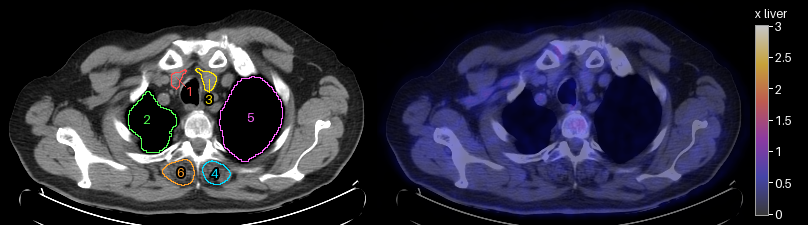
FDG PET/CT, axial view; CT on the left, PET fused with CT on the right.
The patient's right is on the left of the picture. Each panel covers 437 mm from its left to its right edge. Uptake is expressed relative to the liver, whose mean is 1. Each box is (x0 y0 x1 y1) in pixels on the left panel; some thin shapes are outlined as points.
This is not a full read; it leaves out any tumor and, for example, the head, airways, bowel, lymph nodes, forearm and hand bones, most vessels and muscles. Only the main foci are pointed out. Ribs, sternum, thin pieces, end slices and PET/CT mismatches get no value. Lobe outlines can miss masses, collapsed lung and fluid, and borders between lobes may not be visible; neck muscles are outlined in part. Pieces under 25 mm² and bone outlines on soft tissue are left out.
Level of the thoracic inlet.
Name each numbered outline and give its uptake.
1: right lobe of the thyroid
2: upper lobe of the right lung, about 0.2 x liver
3: left lobe of the thyroid
4: left paraspinal muscles, about 0.3 x liver
5: upper lobe of the left lung, about 0.2 x liver
6: right paraspinal muscles, about 0.3 x liver
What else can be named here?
Left clavicle: (208 50 227 67); about 0.4 x liver
Right clavicle: (155 49 182 69); about 0.4 x liver
Left scapula: outline 318,120 328,121 329,125 318,131 315,144 300,158 297,166 304,175 299,179 291,176 271,176 262,179 260,176 263,174 281,174 296,163 302,153 313,143 315,123
Right scapula: outline 67,125 77,132 94,153 122,167 101,161 92,162 87,167 89,185 79,185 80,171 75,161 75,152 69,145 57,139 58,129; about 0.4 x liver
Sternum: (176 40 216 55)
Vertebrae (parts of three levels): (194 112 201 114) and (185 115 211 137) and (168 142 192 162) and (197 142 224 161) and (190 153 199 166); about 0.7 x liver
Right ribs: (131 81 146 101) and (117 122 130 140) and outline 179,142 179,146 158,161 141,162 129,155 157,154
Left ribs: (233 49 255 76) and (273 77 288 101) and (273 130 287 151) and (214 138 222 148) and (241 168 259 172)